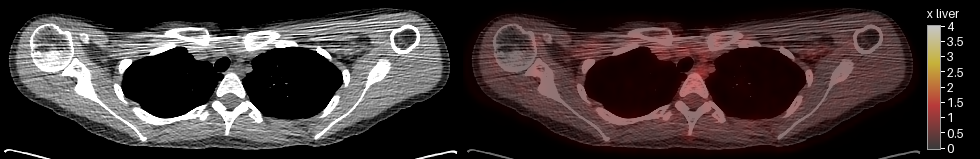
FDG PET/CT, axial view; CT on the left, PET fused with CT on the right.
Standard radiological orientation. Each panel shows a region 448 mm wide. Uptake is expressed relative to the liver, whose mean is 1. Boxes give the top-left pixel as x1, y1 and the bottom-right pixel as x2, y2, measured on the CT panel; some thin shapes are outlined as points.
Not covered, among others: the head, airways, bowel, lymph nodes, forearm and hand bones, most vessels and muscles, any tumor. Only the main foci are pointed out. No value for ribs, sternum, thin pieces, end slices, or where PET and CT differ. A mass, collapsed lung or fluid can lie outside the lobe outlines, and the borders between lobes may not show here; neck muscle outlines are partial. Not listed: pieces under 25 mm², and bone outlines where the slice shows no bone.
The slice passes through the chest.
Outlined structures:
Upper lobe of the left lung: x1=244 y1=50 x2=341 y2=118; about 0.2 x liver
Upper lobe of the right lung: x1=124 y1=48 x2=221 y2=115; about 0.2 x liver
Left paraspinal muscles: x1=233 y1=115 x2=260 y2=136; about 0.4 x liver
Right paraspinal muscles: x1=196 y1=114 x2=223 y2=133; about 0.4 x liver
Left clavicle: x1=244 y1=31 x2=280 y2=50; about 0.5 x liver
Right clavicle: x1=163 y1=28 x2=210 y2=46; about 0.5 x liver
Left humerus: x1=390 y1=24 x2=419 y2=54; about 0.2 x liver
Right humerus: x1=30 y1=24 x2=73 y2=71; about 0.2 x liver
Left scapula: outline 381,59 389,63 386,74 366,90 352,110 316,138 318,133 355,104 370,72; about 0.4 x liver
Right scapula: outline 73,57 90,70 98,98 134,126 144,139 100,104 75,91 76,78 62,75 62,70 and x1=80 y1=34 x2=88 y2=41; about 0.4 x liver
Vertebrae (parts of two levels): x1=216 y1=74 x2=245 y2=97 and x1=213 y1=101 x2=225 y2=108 and x1=233 y1=101 x2=246 y2=111 and x1=213 y1=106 x2=243 y2=134 and x1=199 y1=111 x2=209 y2=119 and x1=249 y1=112 x2=262 y2=122; about 0.9 x liver
Right ribs: x1=150 y1=43 x2=174 y2=54 and x1=119 y1=60 x2=131 y2=71 and x1=115 y1=85 x2=125 y2=102 and x1=171 y1=106 x2=204 y2=121 and x1=133 y1=108 x2=162 y2=124
Left ribs: x1=276 y1=40 x2=297 y2=47 and x1=316 y1=46 x2=331 y2=57 and x1=343 y1=69 x2=349 y2=85 and x1=323 y1=95 x2=339 y2=116 and x1=246 y1=100 x2=261 y2=117